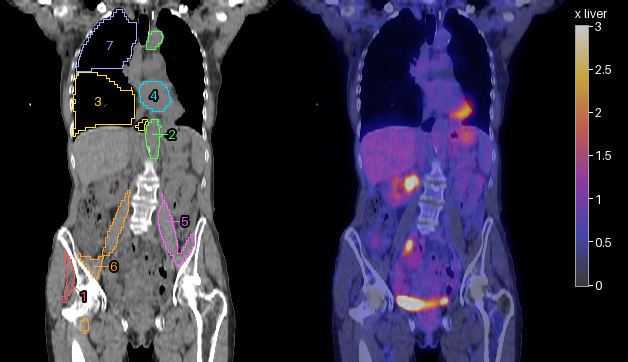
PET/CT with FDG, coronal slice; CT on the left, PET fused with CT on the right.
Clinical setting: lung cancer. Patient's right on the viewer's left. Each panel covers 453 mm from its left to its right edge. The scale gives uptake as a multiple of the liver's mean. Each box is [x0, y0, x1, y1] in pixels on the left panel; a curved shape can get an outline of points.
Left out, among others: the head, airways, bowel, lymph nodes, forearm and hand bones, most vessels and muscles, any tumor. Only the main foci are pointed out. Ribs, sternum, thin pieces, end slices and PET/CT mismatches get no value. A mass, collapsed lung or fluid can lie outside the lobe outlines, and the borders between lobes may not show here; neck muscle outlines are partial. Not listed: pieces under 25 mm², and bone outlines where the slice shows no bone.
The plane lies in the middle of the trunk.
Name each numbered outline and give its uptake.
1: right gluteus minimus, about 0.3 x liver
2: aorta, about 0.8 x liver
3: lower lobe of the right lung, about 0.3 x liver
4: left atrium, about 0.8 x liver
5: left iliopsoas muscle, about 0.3 x liver
6: right iliopsoas muscle, about 0.4 x liver
7: upper lobe of the right lung, about 0.2 x liver
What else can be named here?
Bladder: [117, 300, 128, 308] and [154, 300, 158, 302]
Right kidney: [95, 175, 114, 202]; about 1.1 x liver
Liver: [75, 128, 130, 189]; here 1.0 times the whole liver's mean
Lower lobe of the left lung: [181, 106, 202, 133]
Middle lobe of the right lung: [92, 69, 130, 89]
Upper lobe of the left lung: [156, 9, 204, 108]; about 0.2 x liver
Pancreas: [169, 150, 185, 164]; about 0.8 x liver
Spleen: [190, 131, 204, 174]; about 0.7 x liver
Heart muscle: [162, 97, 184, 121]; up to 2.5 x liver
Right atrium: [138, 106, 142, 111]
Left ventricle: [165, 100, 175, 114]
Right iliac artery: [112, 237, 123, 258]
Left iliac vein: [144, 228, 155, 242] and [168, 259, 173, 270]
Right iliac vein: [122, 225, 128, 236] and [103, 271, 106, 280]
IVC: [129, 128, 139, 164] and [135, 109, 142, 121]; about 0.8 x liver
Pulmonary artery: [141, 56, 163, 74]; about 0.7 x liver
Left gluteus medius: [203, 228, 221, 286]; about 0.3 x liver
Right gluteus medius: [47, 243, 64, 308]; about 0.3 x liver
Left gluteus minimus: [197, 247, 211, 289]; about 0.3 x liver
Left iliac bone and acetabulum: outline 200,218 205,218 205,224 196,256 196,274 198,275 199,283 187,283 177,293 176,305 174,305 173,287 178,277 178,271 194,249 195,231; about 0.3 x liver
Left ischiopubic ramus: [155, 315, 164, 330]
Right iliac bone and acetabulum: outline 61,228 66,228 72,237 77,258 85,265 89,274 92,275 104,293 105,308 101,308 102,303 98,302 91,292 77,292 78,281 72,259 65,247 62,246 61,240 58,239; about 0.4 x liver
Right ischiopubic ramus: [122, 318, 127, 330]
Left clavicle: [179, 6, 186, 11]
Right clavicle: [98, 3, 105, 11]
Left femur: [178, 284, 226, 361]; about 0.3 x liver
Right femur: [62, 293, 98, 327] and [72, 337, 84, 361]; about 0.2 x liver
Left humerus: [216, 12, 225, 21] and [229, 0, 243, 5]
Right humerus: [55, 6, 66, 15] and [39, 0, 50, 5]
Vertebrae (parts of five levels): [141, 0, 144, 2] and [139, 162, 157, 180] and [133, 181, 158, 202] and [132, 203, 154, 224] and [131, 225, 146, 233]; about 0.6 x liver
Right ribs: [103, 12, 110, 18] and [86, 31, 90, 36] and [75, 50, 79, 55] and [72, 62, 75, 68] and [71, 75, 74, 80] and [69, 87, 73, 93] and [70, 100, 72, 111] and [70, 122, 72, 136] and [72, 156, 74, 168]
Left ribs: [172, 9, 179, 18] and [192, 31, 196, 36] and [200, 50, 204, 55] and [203, 62, 206, 71] and [204, 78, 207, 83] and [203, 90, 207, 99] and [203, 106, 205, 121] and [203, 128, 205, 139] and [205, 153, 207, 161] and [202, 178, 204, 186]
Increased uptake in or close to the bladder lies at [109, 296, 161, 311]; peak above the display maximum of 3 x liver.
There is also increased uptake at [116, 175, 131, 192] and [118, 240, 125, 252] (highest among them: peak above the display maximum of 3 x liver).